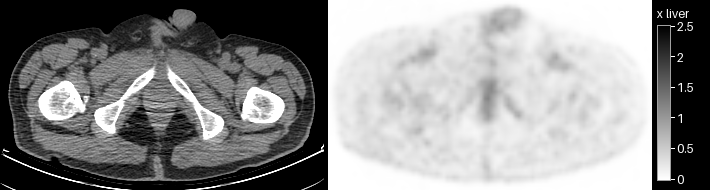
[18F]FDG PET/CT, axial view; CT on the left, PET in inverted gray scale on the right.
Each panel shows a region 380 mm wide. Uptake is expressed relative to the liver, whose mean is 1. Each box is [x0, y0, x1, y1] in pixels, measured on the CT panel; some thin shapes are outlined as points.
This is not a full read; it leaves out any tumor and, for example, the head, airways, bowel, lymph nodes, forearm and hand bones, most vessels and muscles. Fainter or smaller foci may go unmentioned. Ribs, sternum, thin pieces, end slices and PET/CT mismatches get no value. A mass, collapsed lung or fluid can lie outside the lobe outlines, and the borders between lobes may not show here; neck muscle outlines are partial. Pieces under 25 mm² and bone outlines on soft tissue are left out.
Pelvic level.
[{"structure": "left gluteus maximus", "location": "[173, 133, 279, 167]", "uptake": "mean uptake 0.3 times the liver's"}, {"structure": "right gluteus maximus", "location": "[34, 128, 143, 163]", "uptake": "mean uptake 0.3 times the liver's"}, {"structure": "left iliopsoas", "location": "[238, 73, 254, 90]"}, {"structure": "right iliopsoas", "location": "[68, 67, 84, 86]", "uptake": "mean uptake 0.4 times the liver's"}, {"structure": "left inferior pubic (ischiopubic) ramus and ischium", "location": "outline 167,67 184,82 203,108 222,119 222,128 215,135 208,139 203,137 197,113 172,85 167,75", "uptake": "mean uptake 0.3 times the liver's"}, {"structure": "right inferior pubic (ischiopubic) ramus and ischium", "location": "outline 150,69 153,69 153,74 147,83 123,101 114,123 114,131 109,133 102,129 96,122 95,111 118,101 133,82", "uptake": "mean uptake 0.4 times the liver's"}, {"structure": "left femur", "location": "[242, 87, 284, 123]", "uptake": "mean uptake 0.3 times the liver's"}, {"structure": "right femur", "location": "[38, 81, 84, 120]", "uptake": "mean uptake 0.5 times the liver's"}]